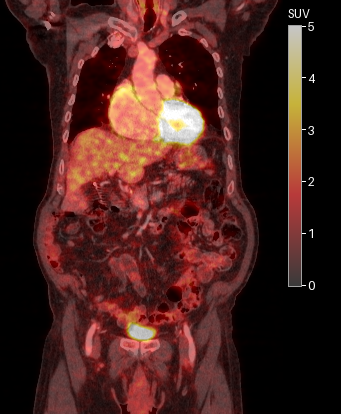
18F-FDG PET/CT, coronal view; PET fused with CT.
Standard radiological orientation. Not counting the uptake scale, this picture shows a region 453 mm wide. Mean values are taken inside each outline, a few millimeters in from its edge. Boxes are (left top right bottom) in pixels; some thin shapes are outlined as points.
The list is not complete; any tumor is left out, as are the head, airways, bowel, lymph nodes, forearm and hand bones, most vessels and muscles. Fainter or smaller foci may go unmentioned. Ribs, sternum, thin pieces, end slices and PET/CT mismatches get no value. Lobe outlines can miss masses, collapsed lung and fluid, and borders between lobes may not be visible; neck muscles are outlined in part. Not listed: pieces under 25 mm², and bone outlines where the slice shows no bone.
The plane lies in the middle of the trunk.
Outlined structures:
Urinary bladder: (129 325 155 338); peak above SUV 5, the top of the scale
Gallbladder: (84 194 90 200)
Liver: (61 128 171 211); SUVmean 2.3
Right lower lobe: (67 119 102 142)
Right middle lobe: (72 80 115 122); SUVmean 0.6
Left upper lobe: (159 35 219 128); SUVmean 0.6
Right upper lobe: (78 44 125 84); SUVmean 0.6
Pancreas: (165 171 188 193) and (134 183 150 195) and (124 199 139 212); SUVmean 1.2
Stomach: (175 142 207 169); SUVmean 2.0
Right thyroid lobe: (130 11 137 20)
Myocardium: outline 169,100 188,102 200,110 205,121 204,129 200,135 193,139 184,140 175,139 161,133 156,113 165,117 172,131 183,136 193,134 199,126 196,114 192,110 186,107 169,110 165,105 165,102; above SUV 5, the top of the scale
Right atrium: (109 83 153 138); SUVmean 2.4
Left ventricle: (156 104 198 135); above SUV 5, the top of the scale
Right ventricle: (147 114 162 136)
Aorta: (132 50 160 108); SUVmean 2.1
Left external iliac or femoral artery: (183 325 195 361)
Right femoral artery: (85 323 94 354)
Left femoral vein: (178 333 187 359); SUVmean 1.0
Right femoral vein: (93 334 99 352)
Portal and splenic vein: (132 190 162 208) and (109 168 115 174); SUVmean 1.7
Pulmonary artery: (155 74 173 96); SUVmean 2.2
Left iliopsoas: (199 310 209 343)
Left pubic bone: (141 340 159 354); SUVmean 1.5
Right pubic bone: (120 338 138 354); SUVmean 1.7
Left clavicle: (172 11 185 25); SUVmean 0.6
Right clavicle: (108 17 136 40); SUVmean 1.1
Right ribs: (107 32 116 43) and (92 46 97 56) and (78 59 82 67) and (73 74 78 85) and (68 94 74 103) and (65 111 69 120) and (63 131 67 141) and (59 160 63 174) and (57 184 61 193)
Left ribs: (178 29 190 34) and (200 39 207 45) and (212 52 218 60) and (216 67 221 76) and (217 87 221 98) and (218 106 223 116) and (224 127 229 139) and (227 155 231 168) and (227 181 232 193)